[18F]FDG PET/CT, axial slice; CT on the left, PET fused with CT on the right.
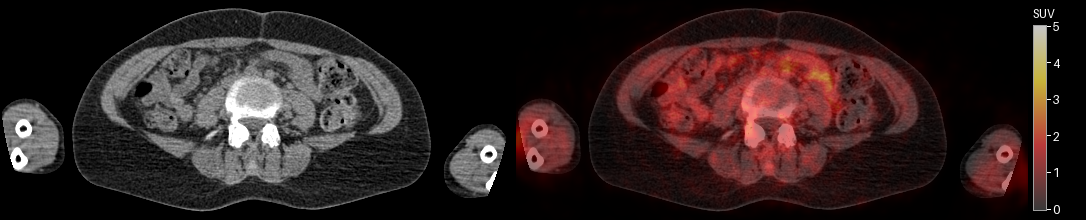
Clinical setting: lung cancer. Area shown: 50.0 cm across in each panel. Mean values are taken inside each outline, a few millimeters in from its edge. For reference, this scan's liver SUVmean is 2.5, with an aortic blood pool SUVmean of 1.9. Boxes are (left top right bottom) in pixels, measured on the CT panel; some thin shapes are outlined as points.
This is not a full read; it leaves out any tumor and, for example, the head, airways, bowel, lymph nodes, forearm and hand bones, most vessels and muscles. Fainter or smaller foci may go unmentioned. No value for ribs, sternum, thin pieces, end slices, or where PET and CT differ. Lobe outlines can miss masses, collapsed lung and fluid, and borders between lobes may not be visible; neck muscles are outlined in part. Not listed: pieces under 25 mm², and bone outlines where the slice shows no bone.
Abdomen.
[{"structure": "left common iliac artery", "location": "(264 69 274 79)"}, {"structure": "right common iliac artery", "location": "(243 66 257 74)"}, {"structure": "right common iliac vein", "location": "(224 75 237 85)"}, {"structure": "left paraspinal muscles", "location": "(260 143 310 180)", "uptake": "mean SUV 0.8"}, {"structure": "right paraspinal muscles", "location": "(194 144 247 182)", "uptake": "mean SUV 0.8"}, {"structure": "left psoas muscle", "location": "(286 90 313 128)", "uptake": "mean SUV 1.1"}, {"structure": "right psoas muscle", "location": "(197 86 223 126)", "uptake": "mean SUV 1.1"}, {"structure": "vertebrae (parts of two levels)", "location": "outline 238,81 242,83 236,93 239,106 252,109 277,106 277,110 271,117 258,114 239,117 236,121 246,132 239,130 231,145 228,126 232,113 227,110 226,103 and (264 124 279 144) and (236 131 247 145) and (207 131 216 139) and (262 132 272 145)"}]